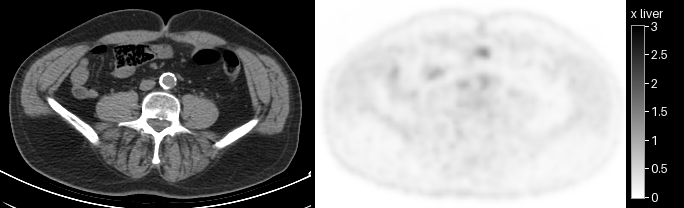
PET/CT with FDG, axial view; left: CT; right: PET, darker meaning more uptake.
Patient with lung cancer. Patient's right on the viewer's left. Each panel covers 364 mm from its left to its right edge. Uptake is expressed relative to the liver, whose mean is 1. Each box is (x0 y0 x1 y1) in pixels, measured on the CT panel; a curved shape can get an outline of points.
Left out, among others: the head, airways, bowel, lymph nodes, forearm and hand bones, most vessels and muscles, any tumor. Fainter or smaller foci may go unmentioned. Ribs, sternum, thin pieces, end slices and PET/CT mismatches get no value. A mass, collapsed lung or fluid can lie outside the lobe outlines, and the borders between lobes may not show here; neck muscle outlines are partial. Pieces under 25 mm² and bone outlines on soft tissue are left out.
Lower abdomen, at the iliac crests.
[{"structure": "aorta", "location": "(160 73 176 88)", "uptake": "mean uptake 0.8 times the liver's"}, {"structure": "inferior vena cava", "location": "(139 79 154 90)"}, {"structure": "left deep back muscles", "location": "(162 139 214 179)", "uptake": "mean uptake 0.2 times the liver's"}, {"structure": "right deep back muscles", "location": "(99 132 150 175)", "uptake": "mean uptake 0.3 times the liver's"}, {"structure": "left psoas", "location": "(183 95 215 127)", "uptake": "mean uptake 0.3 times the liver's"}, {"structure": "right psoas", "location": "(97 92 137 121)", "uptake": "mean uptake 0.3 times the liver's"}, {"structure": "left ilium", "location": "outline 252,120 257,121 246,133 224,146 215,146 228,134"}, {"structure": "right ilium", "location": "outline 49,99 86,124 95,133 97,141 92,142 56,111 50,105"}, {"structure": "vertebra", "location": "outline 151,93 165,93 176,98 179,104 177,121 188,131 165,134 158,144 157,162 153,162 155,137 142,128 119,124 136,121 142,115 144,99", "uptake": "mean uptake 0.5 times the liver's"}]